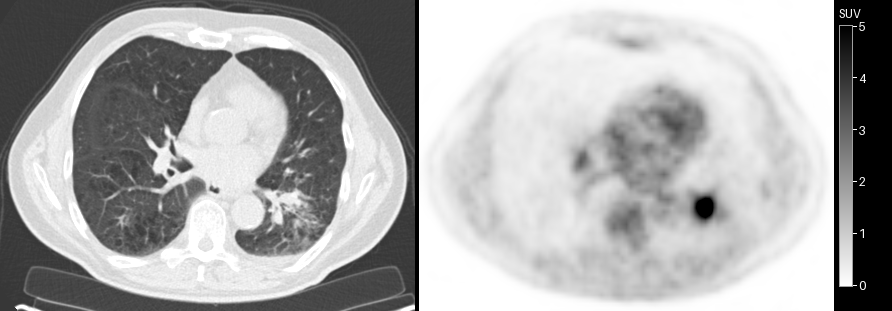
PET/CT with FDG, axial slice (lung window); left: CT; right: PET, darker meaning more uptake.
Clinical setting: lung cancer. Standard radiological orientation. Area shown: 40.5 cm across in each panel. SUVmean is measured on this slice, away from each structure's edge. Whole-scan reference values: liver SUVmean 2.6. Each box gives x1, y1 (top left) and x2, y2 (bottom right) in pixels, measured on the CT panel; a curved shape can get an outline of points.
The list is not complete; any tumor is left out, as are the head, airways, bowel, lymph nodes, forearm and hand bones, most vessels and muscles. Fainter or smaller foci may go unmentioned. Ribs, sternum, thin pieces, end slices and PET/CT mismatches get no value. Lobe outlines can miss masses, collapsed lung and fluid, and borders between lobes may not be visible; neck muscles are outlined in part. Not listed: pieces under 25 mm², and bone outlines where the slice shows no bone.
Thoracic level.
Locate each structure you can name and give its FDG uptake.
On this slice:
Lower lobe of the left lung: x1=235 y1=165 x2=341 y2=255; mean SUV 0.8, well below the liver
Lower lobe of the right lung: x1=73 y1=150 x2=204 y2=256; mean SUV 0.6, well below the liver
Middle lobe of the right lung: x1=90 y1=76 x2=209 y2=159; mean SUV 0.6, well below the liver
Upper lobe of the left lung: x1=236 y1=48 x2=346 y2=178; mean SUV 0.4, well below the liver
Upper lobe of the right lung: outline 142,36 171,40 198,50 224,50 231,56 214,75 207,75 186,89 107,90 90,114 90,135 98,150 73,161 73,122 91,77 107,57 125,43; mean SUV 0.3, well below the liver
Heart muscle: x1=252 y1=108 x2=283 y2=141
Left atrium: x1=196 y1=145 x2=258 y2=186; mean SUV 2.1, below the liver
Right atrium: x1=184 y1=99 x2=204 y2=135; mean SUV 1.5, below the liver
Right ventricle: x1=224 y1=82 x2=269 y2=119; mean SUV 1.9, below the liver
Aorta: x1=204 y1=108 x2=240 y2=142 and x1=232 y1=196 x2=263 y2=229; mean SUV 1.8, below the liver
Left paraspinal muscles: x1=207 y1=264 x2=257 y2=286; mean SUV 1.2
Right paraspinal muscles: x1=150 y1=260 x2=195 y2=284; mean SUV 1.1
Left scapula: x1=356 y1=173 x2=373 y2=203
Right scapula: outline 34,164 37,164 43,170 48,187 56,198 60,209 47,196 35,172
Sternum: x1=197 y1=29 x2=228 y2=47
Vertebrae (parts of two levels): x1=167 y1=200 x2=240 y2=270 and x1=198 y1=265 x2=203 y2=279; mean SUV 2.3
Right ribs: x1=71 y1=70 x2=92 y2=115 and x1=64 y1=151 x2=72 y2=179 and x1=70 y1=203 x2=87 y2=238 and x1=161 y1=248 x2=173 y2=257 and x1=110 y1=257 x2=146 y2=266
Left ribs: x1=275 y1=39 x2=291 y2=47 and x1=327 y1=71 x2=344 y2=99 and x1=342 y1=125 x2=352 y2=149 and x1=339 y1=174 x2=349 y2=201 and outline 329,234 328,241 308,263 298,270 284,270 292,267 305,253 308,253
A focus of increased uptake lies in the chest, left of the midline, next to the lower lobe of the left lung, at x1=275 y1=196 x2=295 y2=219; peak above the display maximum of SUV 5.